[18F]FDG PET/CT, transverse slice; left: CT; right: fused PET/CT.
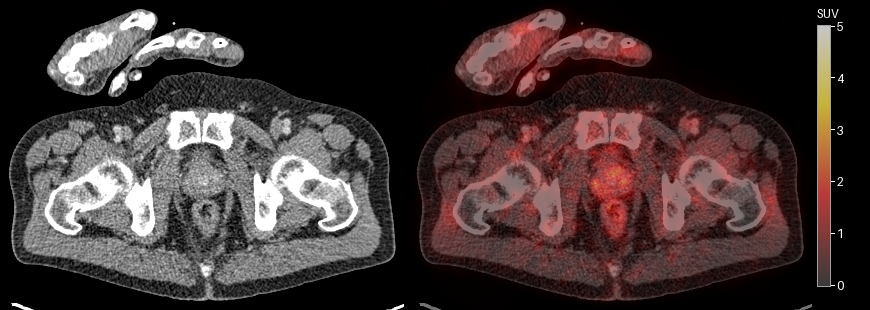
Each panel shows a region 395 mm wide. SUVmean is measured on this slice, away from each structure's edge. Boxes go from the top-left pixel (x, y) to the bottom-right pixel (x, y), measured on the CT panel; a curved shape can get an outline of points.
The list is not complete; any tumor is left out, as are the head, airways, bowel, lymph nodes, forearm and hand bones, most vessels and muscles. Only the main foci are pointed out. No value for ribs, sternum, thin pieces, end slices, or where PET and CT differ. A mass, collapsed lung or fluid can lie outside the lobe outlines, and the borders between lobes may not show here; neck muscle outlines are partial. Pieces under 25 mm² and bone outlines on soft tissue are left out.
Pelvic level.
Right femoral artery at (113, 125) to (121, 133). The left femoral vein is at (271, 122) to (279, 133). Right femoral vein at (122, 128) to (130, 137). Left gluteus maximus (222, 221) to (375, 281): SUVmean 0.4. Right gluteus maximus (33, 233) to (189, 283): SUVmean 0.4. The left iliopsoas is at (288, 130) to (332, 170), SUVmean 0.8. Right iliopsoas, (76, 138) to (112, 166), SUVmean 0.7. The left acetabulum and ischium are at (254, 174) to (281, 230), SUVmean 0.6. Left pubic bone, (202, 113) to (233, 149), SUVmean 0.9. Right ischium (125, 179) to (153, 235): SUVmean 0.6. Right pubic bone, (167, 111) to (199, 149), SUVmean 1.1. The coccyx or lowest sacrum is at (200, 264) to (210, 275). The left femur is at (270, 154) to (357, 230), SUVmean 0.4. The right femur is at (45, 158) to (133, 234), SUVmean 0.4.